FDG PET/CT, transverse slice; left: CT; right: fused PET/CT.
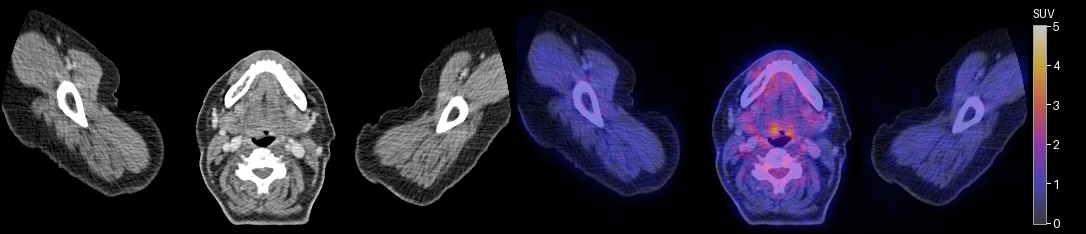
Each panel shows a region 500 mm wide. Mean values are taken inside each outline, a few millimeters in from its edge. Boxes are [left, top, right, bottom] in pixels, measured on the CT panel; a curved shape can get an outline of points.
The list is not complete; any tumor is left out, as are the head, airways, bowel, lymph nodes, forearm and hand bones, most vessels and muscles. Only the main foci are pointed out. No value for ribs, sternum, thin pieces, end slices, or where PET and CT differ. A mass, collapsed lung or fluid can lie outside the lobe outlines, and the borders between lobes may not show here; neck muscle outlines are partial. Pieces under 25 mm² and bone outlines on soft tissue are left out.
Level of the middle cervical spine.
Outlined structures:
Left humerus: [436, 96, 467, 133]; mean SUV 1.0
Right humerus: [57, 80, 87, 127]; mean SUV 1.1
Cervical vertebrae (parts of two levels): [255, 149, 268, 154] and [238, 152, 284, 192]